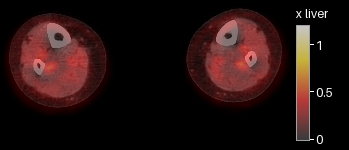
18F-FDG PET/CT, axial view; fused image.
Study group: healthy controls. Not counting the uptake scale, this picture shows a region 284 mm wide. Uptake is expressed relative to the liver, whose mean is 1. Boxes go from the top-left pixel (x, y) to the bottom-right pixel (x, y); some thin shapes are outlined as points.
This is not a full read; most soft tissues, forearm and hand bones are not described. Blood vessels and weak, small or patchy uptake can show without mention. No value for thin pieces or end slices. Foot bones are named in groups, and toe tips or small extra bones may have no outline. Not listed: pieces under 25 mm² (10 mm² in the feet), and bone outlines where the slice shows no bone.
The slice passes through the lower legs.
| Structure | Location | Uptake |
|---|---|---|
| left fibula | (245, 51) to (256, 66) | - |
| right fibula | (33, 59) to (44, 74) | - |
| left tibia | (216, 20) to (237, 46) | mean uptake 0.1 times the liver's |
| right tibia | (46, 23) to (70, 48) | mean uptake 0.1 times the liver's |